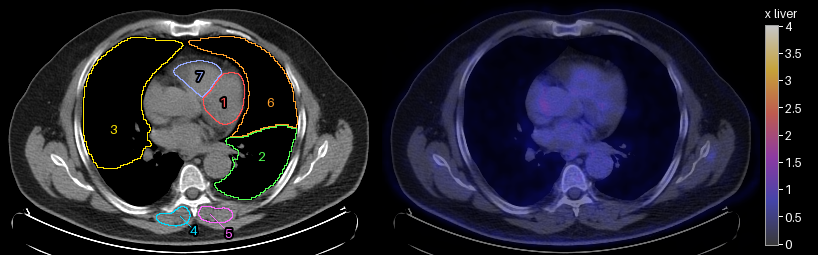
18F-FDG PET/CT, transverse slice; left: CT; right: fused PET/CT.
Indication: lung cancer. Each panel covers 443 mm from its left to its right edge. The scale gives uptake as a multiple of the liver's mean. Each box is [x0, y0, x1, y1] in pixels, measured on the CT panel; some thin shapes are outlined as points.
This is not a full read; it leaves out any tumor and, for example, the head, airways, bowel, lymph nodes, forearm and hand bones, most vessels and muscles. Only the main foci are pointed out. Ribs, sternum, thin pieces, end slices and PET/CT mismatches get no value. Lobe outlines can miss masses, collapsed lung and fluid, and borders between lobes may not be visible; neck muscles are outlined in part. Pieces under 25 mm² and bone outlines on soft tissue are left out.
Chest.
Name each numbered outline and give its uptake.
1: myocardium, mean uptake 0.6 times the liver's
2: left lower lobe, mean uptake 0.3 times the liver's
3: right middle lobe, mean uptake 0.2 times the liver's
4: right deep back muscles, mean uptake 0.3 times the liver's
5: left deep back muscles, mean uptake 0.4 times the liver's
6: left upper lobe, mean uptake 0.2 times the liver's
7: right ventricle, mean uptake 0.6 times the liver's
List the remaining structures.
Right lower lobe: [105, 152, 182, 204]; mean uptake 0.3 times the liver's
Right upper lobe: [98, 168, 114, 178]
Left atrium: [163, 119, 210, 151]; mean uptake 0.7 times the liver's
Right atrium: [142, 76, 163, 119]; mean uptake 0.6 times the liver's
Aorta: [203, 151, 231, 178] and [164, 87, 192, 113]; mean uptake 0.8 times the liver's
Left scapula: [295, 142, 327, 182]
Right scapula: [51, 155, 91, 189]
Sternum: [171, 22, 197, 36]
Vertebrae (parts of two levels): [179, 165, 204, 191] and [165, 197, 209, 211] and [191, 208, 196, 215]; mean uptake 0.8 times the liver's
Right ribs: [78, 54, 98, 89] and [75, 125, 87, 162] and [112, 197, 147, 213]
Left ribs: [287, 68, 299, 92] and [297, 113, 305, 137] and outline 297,158 293,170 280,190 271,199 262,204 274,193 278,182 290,162 and [206, 185, 215, 198]